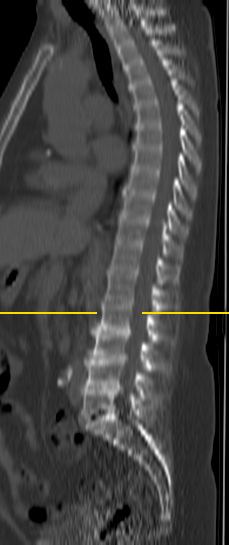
The yellow line on this side view shows where the following axial slice lies.
The line runs through the body of L2.
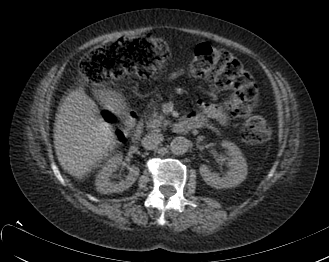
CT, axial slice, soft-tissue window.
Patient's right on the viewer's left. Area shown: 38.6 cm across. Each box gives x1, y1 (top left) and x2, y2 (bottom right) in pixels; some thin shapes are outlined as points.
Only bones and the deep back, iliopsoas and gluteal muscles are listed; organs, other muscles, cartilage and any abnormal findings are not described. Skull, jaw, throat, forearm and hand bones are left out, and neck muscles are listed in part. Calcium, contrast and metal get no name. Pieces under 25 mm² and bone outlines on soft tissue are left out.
[{"structure": "part of L1", "location": "x1=153 y1=198 x2=162 y2=209 and x1=167 y1=200 x2=175 y2=208 and x1=158 y1=215 x2=163 y2=223"}, {"structure": "L2", "location": "x1=145 y1=159 x2=194 y2=211"}, {"structure": "right rib 11", "location": "x1=53 y1=166 x2=62 y2=183"}, {"structure": "right rib 12", "location": "x1=87 y1=194 x2=99 y2=202"}, {"structure": "left paraspinal muscles", "location": "x1=169 y1=206 x2=221 y2=231"}, {"structure": "right paraspinal muscles", "location": "x1=104 y1=204 x2=154 y2=225"}, {"structure": "left psoas muscle", "location": "x1=188 y1=172 x2=194 y2=193"}, {"structure": "right psoas muscle", "location": "x1=139 y1=172 x2=147 y2=188"}]